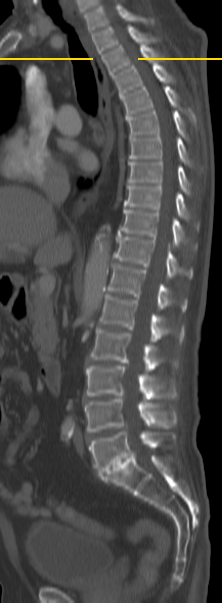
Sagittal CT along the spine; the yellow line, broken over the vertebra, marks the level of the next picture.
The line crosses the T3 vertebral body.
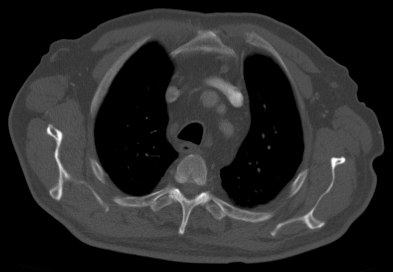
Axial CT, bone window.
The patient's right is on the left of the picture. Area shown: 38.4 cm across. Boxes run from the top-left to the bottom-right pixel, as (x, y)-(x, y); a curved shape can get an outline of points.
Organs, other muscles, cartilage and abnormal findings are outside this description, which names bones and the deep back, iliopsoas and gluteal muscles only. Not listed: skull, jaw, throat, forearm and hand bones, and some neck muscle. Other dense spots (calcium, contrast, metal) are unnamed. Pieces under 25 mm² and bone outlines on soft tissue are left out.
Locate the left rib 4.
Outline (211, 193) (234, 208) (264, 212) (270, 216) (261, 221) (233, 218) (225, 214) (211, 199).
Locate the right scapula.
Outline (48, 125) (62, 133) (59, 159) (64, 169) (73, 179) (84, 181) (92, 188) (107, 204) (105, 211) (83, 183) (68, 181) (59, 200) (51, 196) (50, 190) (57, 183) (59, 173) (54, 158) (55, 142) (46, 133).
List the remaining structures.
Left scapula: outline (341, 156) (345, 161) (335, 168) (333, 184) (313, 212) (322, 225) (309, 228) (301, 222) (292, 222) (272, 234) (278, 224) (304, 215) (315, 205) (331, 183) (331, 158)
Right rib 2: outline (141, 36) (147, 39) (113, 74) (91, 114) (94, 95) (118, 54)
Left rib 3: (290, 169)-(306, 196)
Right rib 4: outline (170, 183) (169, 190) (149, 205) (122, 205) (114, 201) (116, 197) (144, 197) (165, 188)
Left paraspinal muscles: (190, 209)-(223, 234)
Sternum: (178, 30)-(231, 53)
Right paraspinal muscles: (148, 205)-(180, 228)
T3: (174, 155)-(206, 184) and outline (181, 194) (188, 200) (196, 197) (203, 200) (190, 209) (183, 233) (179, 233) (179, 228) (184, 212) (181, 203) (174, 198) (174, 195)
Right rib 3: (91, 160)-(104, 182)
Part of T4: (151, 188)-(180, 210) and (207, 205)-(223, 218) and (198, 192)-(209, 202)
Left rib 2: (255, 38)-(290, 77)